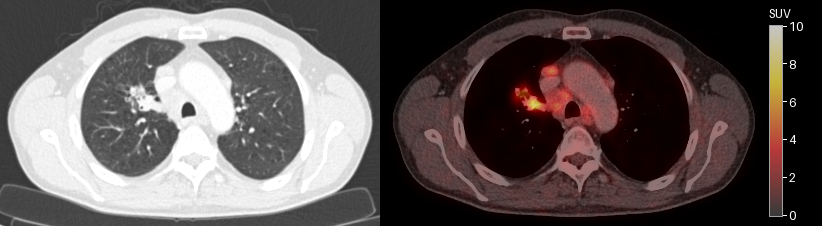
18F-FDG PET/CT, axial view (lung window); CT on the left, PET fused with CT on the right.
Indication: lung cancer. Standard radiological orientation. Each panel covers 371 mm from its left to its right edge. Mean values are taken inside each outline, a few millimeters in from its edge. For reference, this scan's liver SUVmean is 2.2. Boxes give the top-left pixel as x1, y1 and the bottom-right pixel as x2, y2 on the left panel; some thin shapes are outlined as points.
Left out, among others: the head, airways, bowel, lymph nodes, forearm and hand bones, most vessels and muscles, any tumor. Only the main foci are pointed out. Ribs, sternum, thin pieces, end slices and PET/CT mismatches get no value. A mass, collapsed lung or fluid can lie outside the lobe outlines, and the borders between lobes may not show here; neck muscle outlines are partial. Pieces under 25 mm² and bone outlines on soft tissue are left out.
Thoracic level.
Left lower lobe at x1=231 y1=161 x2=284 y2=179. Left upper lobe x1=199 y1=37 x2=304 y2=166: SUVmean 0.4, well below the liver. Right upper lobe x1=80 y1=37 x2=182 y2=176: SUVmean 0.4, well below the liver. Aorta x1=180 y1=63 x2=233 y2=129: SUVmean 1.5, below the liver. Left deep back muscles, x1=200 y1=175 x2=232 y2=199, SUVmean 0.7. Right deep back muscles, x1=156 y1=175 x2=190 y2=199, SUVmean 0.8. Left scapula: outline 335,121 340,122 343,126 329,140 326,157 320,169 302,189 304,181 318,169 323,159 326,135. Right scapula: outline 45,129 51,130 56,135 61,156 68,167 101,199 96,199 88,188 68,171 56,147 41,136 41,131. Sternum at x1=179 y1=26 x2=206 y2=38. The vertebrae (parts of two levels) are at x1=177 y1=128 x2=211 y2=154 and x1=198 y1=162 x2=211 y2=168 and x1=177 y1=163 x2=190 y2=168 and outline 211,165 213,165 213,168 200,178 196,190 194,183 175,168 177,166 178,168 196,171, SUVmean 1.5. Right ribs: x1=77 y1=61 x2=98 y2=96 and x1=71 y1=118 x2=81 y2=148 and x1=159 y1=150 x2=178 y2=175 and x1=91 y1=164 x2=126 y2=185. Left ribs at x1=290 y1=64 x2=307 y2=102 and x1=302 y1=132 x2=312 y2=159 and x1=210 y1=149 x2=218 y2=165 and x1=262 y1=175 x2=289 y2=189.
Increased uptake in the right lung field, in or next to the right upper lobe covers x1=130 y1=86 x2=187 y2=112 (peak SUV 8.1 in this picture). A focus of increased uptake lies in the chest, right of the midline, next to the right upper lobe, at x1=160 y1=66 x2=174 y2=77; peak SUV 4.9 in this picture. A focus of increased uptake lies in the chest, near the midline, next to the aorta, at x1=198 y1=109 x2=204 y2=120; peak SUV 3.6 in this picture.